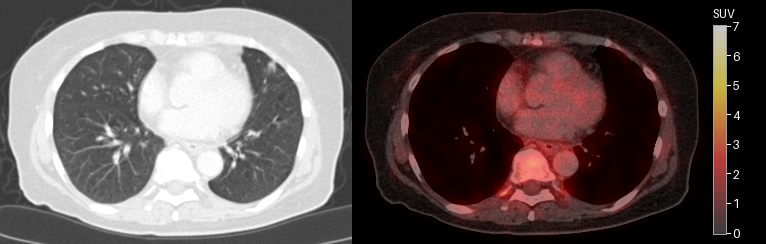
PET/CT with FDG, axial slice (lung window); left: CT; right: fused PET/CT.
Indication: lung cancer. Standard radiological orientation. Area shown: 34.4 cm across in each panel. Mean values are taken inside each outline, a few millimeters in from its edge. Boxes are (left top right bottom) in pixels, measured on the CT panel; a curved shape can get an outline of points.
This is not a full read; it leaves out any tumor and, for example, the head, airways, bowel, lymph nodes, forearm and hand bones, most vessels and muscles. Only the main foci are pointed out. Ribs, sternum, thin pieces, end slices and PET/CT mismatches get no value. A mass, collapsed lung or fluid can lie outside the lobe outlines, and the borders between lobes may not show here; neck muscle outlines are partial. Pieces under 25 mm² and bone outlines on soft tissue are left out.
Thoracic level.
Outlined structures:
- Left lower lobe: (209 92 303 203); SUVmean 0.4
- Right lower lobe: (53 106 165 203); SUVmean 0.4
- Right middle lobe: (53 43 156 115); SUVmean 0.3
- Left upper lobe: (240 47 297 122); SUVmean 0.3
- Myocardium: outline 221,72 242,76 253,95 248,114 233,129 223,129 220,124 233,116 240,106 240,90 233,83 214,89 203,88 197,83 204,76; SUVmean 1.3
- Left atrium: (161 104 219 137); SUVmean 1.3
- Right atrium: (137 67 166 114); SUVmean 1.6
- Left ventricle: (187 84 240 123); SUVmean 1.6
- Right ventricle: (174 50 226 79); SUVmean 1.1
- Aorta: (197 150 222 175) and (169 76 186 105); SUVmean 1.6
- Left deep back muscles: (181 203 229 220); SUVmean 0.6
- Right deep back muscles: (127 203 171 222); SUVmean 0.8
- Sternum: (168 36 185 44)
- Vertebrae (parts of two levels): (157 149 196 183) and (154 192 197 205) and (146 201 151 209) and (172 210 177 219); SUVmean 2.7
- Right ribs: (83 44 100 54) and (52 75 63 91) and (46 115 51 135) and (53 155 65 180) and (92 204 117 212)
- Left ribs: (249 39 263 49) and (287 69 299 80) and (303 101 310 115) and (298 138 305 159) and (194 176 199 186) and (247 192 279 211)